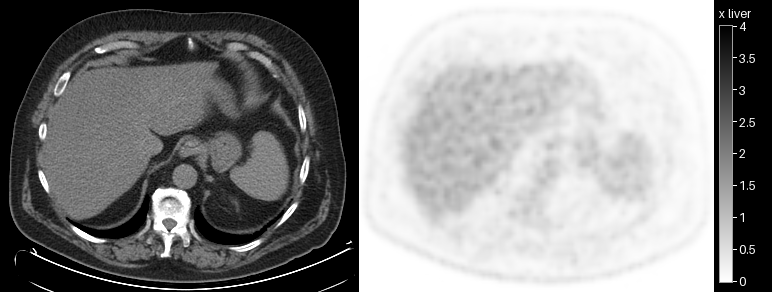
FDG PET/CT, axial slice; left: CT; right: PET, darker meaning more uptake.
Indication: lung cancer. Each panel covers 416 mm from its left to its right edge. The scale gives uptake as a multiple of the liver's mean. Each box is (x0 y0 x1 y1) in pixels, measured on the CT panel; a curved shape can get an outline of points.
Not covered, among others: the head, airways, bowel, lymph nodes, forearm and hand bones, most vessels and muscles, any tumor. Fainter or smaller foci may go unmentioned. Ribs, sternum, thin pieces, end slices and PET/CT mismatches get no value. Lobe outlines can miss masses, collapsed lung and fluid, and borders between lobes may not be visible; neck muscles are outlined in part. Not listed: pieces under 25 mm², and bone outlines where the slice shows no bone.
Level of the lung bases and upper abdomen.
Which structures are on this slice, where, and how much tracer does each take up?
Structures:
Liver: (42 61 216 219); here 1.0 times the whole liver's mean
Lower lobe of the left lung: outline 196,210 206,224 220,233 253,235 263,231 248,241 213,241 197,227
Lower lobe of the right lung: outline 145,200 143,222 125,236 96,236 82,229 107,232 120,228 135,217
Spleen: (229 130 289 200); about 0.7 x liver
Stomach with its contents: (205 132 241 170) and (208 75 239 118); about 0.7 x liver
Aorta: (172 164 196 188); about 0.8 x liver
IVC: (145 137 162 155); about 0.8 x liver
Left paraspinal muscles: (172 242 221 265); about 0.4 x liver
Right paraspinal muscles: (112 237 161 260); about 0.4 x liver
Vertebrae (parts of two levels): (154 190 189 246) and (161 234 173 256)
Right ribs: (54 73 68 95) and (39 124 45 139) and (39 171 48 192) and (73 227 104 243)
Left ribs: (299 108 305 131) and (300 159 308 183) and (277 204 296 226) and (190 220 198 238) and (230 241 259 251)